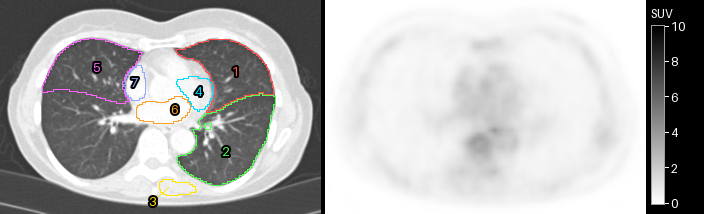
[18F]FDG PET/CT, axial view (lung window); CT on the left, PET in inverted gray scale on the right.
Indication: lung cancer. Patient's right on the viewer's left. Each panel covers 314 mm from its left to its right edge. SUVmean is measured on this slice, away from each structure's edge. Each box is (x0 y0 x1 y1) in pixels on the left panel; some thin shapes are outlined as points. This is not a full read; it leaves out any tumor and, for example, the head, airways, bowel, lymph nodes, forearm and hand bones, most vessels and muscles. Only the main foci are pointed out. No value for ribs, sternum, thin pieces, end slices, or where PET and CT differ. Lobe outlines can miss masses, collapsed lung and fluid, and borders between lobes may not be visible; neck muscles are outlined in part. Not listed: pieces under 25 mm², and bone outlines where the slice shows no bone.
The slice passes through the chest.
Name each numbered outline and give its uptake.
1: left upper lobe, SUVmean 0.4
2: left lower lobe, SUVmean 0.6
3: left deep back muscles, SUVmean 0.9
4: myocardium, SUVmean 1.1
5: right middle lobe, SUVmean 0.4
6: left atrium, SUVmean 2.0
7: right atrium, SUVmean 1.7
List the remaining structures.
Right lower lobe: (42 90 145 178); SUVmean 0.5
Left ventricle: (171 84 187 98)
Right ventricle: (154 55 192 80); SUVmean 1.4
Aorta: (170 129 193 152) and (150 76 170 98); SUVmean 2.1
Right deep back muscles: (113 176 149 194); SUVmean 1.1
Left scapula: (273 129 289 149)
Sternum: (143 36 180 48)
Vertebra: (140 130 167 161) and (125 164 178 180); SUVmean 3.1
Right ribs: (54 38 73 52) and (37 70 45 86) and (34 102 39 124) and (48 150 88 185)
Left ribs: (260 53 273 72) and (276 90 281 106) and (268 122 275 146) and (214 170 253 191)